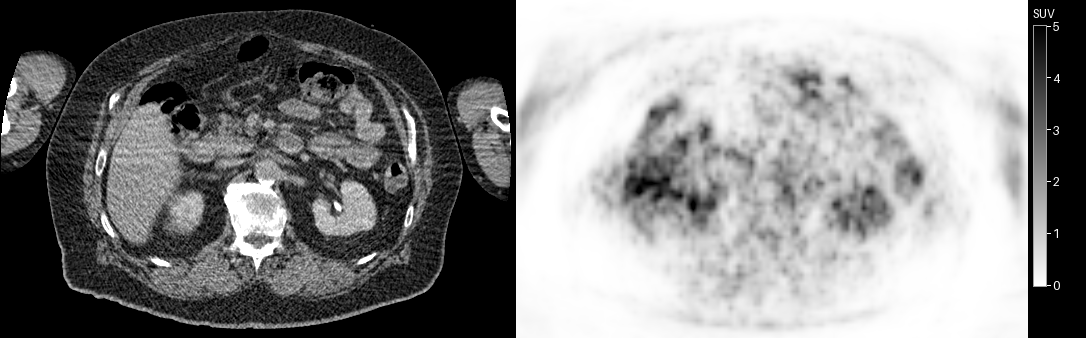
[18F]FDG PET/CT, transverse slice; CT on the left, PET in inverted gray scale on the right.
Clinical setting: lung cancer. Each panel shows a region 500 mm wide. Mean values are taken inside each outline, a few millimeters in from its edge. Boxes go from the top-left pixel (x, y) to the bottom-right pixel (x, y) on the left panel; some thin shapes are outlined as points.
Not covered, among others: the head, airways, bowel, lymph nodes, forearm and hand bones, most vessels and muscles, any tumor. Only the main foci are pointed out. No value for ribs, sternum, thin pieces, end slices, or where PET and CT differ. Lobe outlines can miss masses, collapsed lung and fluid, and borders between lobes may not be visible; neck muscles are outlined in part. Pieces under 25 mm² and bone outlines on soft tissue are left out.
Abdominal level.
Left kidney, (312, 180) to (376, 235), mean SUV 2.7. Right kidney (166, 191) to (203, 232): mean SUV 3.2. Liver, (106, 103) to (180, 244), mean SUV 2.3 outside the foci. Pancreas (211, 119) to (253, 156): mean SUV 1.1. The aorta is at (254, 159) to (280, 182), mean SUV 2.3. The IVC is at (217, 157) to (242, 167). The left paraspinal muscles are at (263, 253) to (344, 293), mean SUV 0.8. The right paraspinal muscles are at (157, 256) to (250, 293), mean SUV 1.1. Right psoas muscle at (223, 225) to (228, 235). Vertebrae (parts of two levels), outline (229, 185) (247, 185) (233, 202) (242, 205) (252, 219) (271, 220) (278, 211) (285, 217) (277, 235) (249, 232) (240, 237) (241, 242) (254, 250) (275, 242) (280, 245) (260, 259) (257, 269) (253, 256) (241, 252) (237, 246) (232, 249) (238, 236) (224, 201) and (243, 185) to (274, 195), mean SUV 1.5. Right ribs: (95, 150) to (105, 173) and (101, 213) to (113, 235) and (151, 259) to (168, 266). Left ribs at (409, 128) to (414, 159) and (405, 205) to (413, 226) and (358, 253) to (376, 263).
On PET there is increased uptake at (173, 197) to (181, 211), in or next to the right kidney (peak above the display maximum of SUV 5).
There is a focus of increased uptake over the liver (peak above the display maximum of SUV 5), at (118, 176) to (153, 199). There is a focus of increased uptake over the liver (SUV up to 4.9 here), at (153, 191) to (166, 197).